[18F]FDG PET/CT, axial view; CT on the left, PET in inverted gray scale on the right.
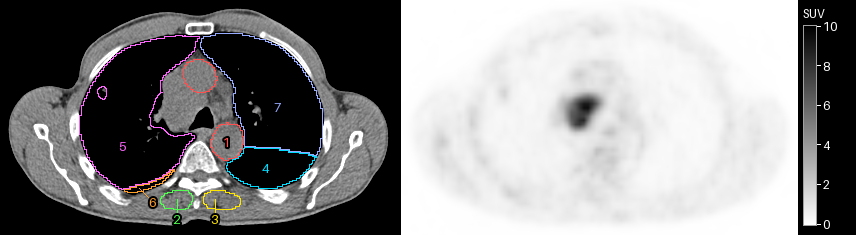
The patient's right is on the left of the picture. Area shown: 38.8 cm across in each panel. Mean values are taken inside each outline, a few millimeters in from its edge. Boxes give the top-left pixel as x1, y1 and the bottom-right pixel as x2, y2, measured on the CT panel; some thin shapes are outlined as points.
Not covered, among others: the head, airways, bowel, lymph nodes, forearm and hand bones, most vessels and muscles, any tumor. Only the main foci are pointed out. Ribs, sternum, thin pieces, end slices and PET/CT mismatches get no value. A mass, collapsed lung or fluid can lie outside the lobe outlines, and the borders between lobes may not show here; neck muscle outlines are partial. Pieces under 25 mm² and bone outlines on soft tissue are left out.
Chest.
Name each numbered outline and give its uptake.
1: aorta, SUVmean about 1.1
2: right deep back muscles, SUVmean about 0.9
3: left deep back muscles, SUVmean about 0.7
4: left lower lobe, SUVmean about 0.3
5: right upper lobe, SUVmean about 0.5
6: right lower lobe
7: left upper lobe, SUVmean about 0.3
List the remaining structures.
Left scapula: outline 354,131 362,133 360,144 350,151 341,170 317,192 313,205 308,208 314,191 339,168 343,156 349,149 349,138
Right scapula: outline 36,124 47,127 53,159 78,185 85,204 80,202 74,188 54,165 49,144 35,132
Sternum: x1=185 y1=22 x2=213 y2=34
Vertebrae (parts of two levels): x1=181 y1=141 x2=215 y2=172 and x1=180 y1=179 x2=220 y2=194 and x1=193 y1=199 x2=199 y2=208; SUVmean about 1.7
Right ribs: x1=90 y1=48 x2=118 y2=80 and x1=70 y1=115 x2=78 y2=140 and x1=79 y1=158 x2=94 y2=178 and x1=164 y1=167 x2=181 y2=186 and x1=101 y1=187 x2=128 y2=204
Left ribs: x1=261 y1=33 x2=311 y2=78 and x1=323 y1=121 x2=329 y2=152 and x1=218 y1=166 x2=222 y2=174 and x1=300 y1=169 x2=316 y2=188 and x1=256 y1=189 x2=286 y2=201
There is a focus of increased uptake in the chest, right of the midline, next to the right upper lobe (peak SUV 9.4 in this picture), at x1=161 y1=92 x2=202 y2=131.